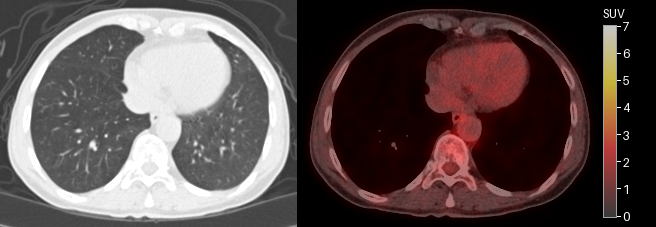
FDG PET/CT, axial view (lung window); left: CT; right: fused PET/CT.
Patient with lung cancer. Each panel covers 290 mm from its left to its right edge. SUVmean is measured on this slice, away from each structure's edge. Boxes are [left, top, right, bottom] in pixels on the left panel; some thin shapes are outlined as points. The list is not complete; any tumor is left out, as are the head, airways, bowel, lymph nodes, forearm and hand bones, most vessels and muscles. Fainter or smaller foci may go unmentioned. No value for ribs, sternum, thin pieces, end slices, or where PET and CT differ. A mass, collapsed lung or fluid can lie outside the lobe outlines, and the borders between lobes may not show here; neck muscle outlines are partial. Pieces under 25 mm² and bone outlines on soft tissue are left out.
The slice passes through the chest.
| Structure | Location | Uptake |
|---|---|---|
| lower lobe of the left lung | [171, 69, 269, 190] | mean SUV 0.5 |
| lower lobe of the right lung | [30, 65, 150, 193] | mean SUV 0.4 |
| middle lobe of the right lung | [50, 25, 144, 79] | mean SUV 0.3 |
| upper lobe of the left lung | outline 208,31 238,46 256,68 248,68 231,76 227,54 208,35 | - |
| heart muscle | outline 202,43 213,43 223,49 229,63 229,76 223,93 212,105 187,112 171,101 170,85 188,54 | mean SUV 1.6 |
| right atrium | [127, 71, 158, 104] | mean SUV 1.4 |
| left ventricle | [180, 49, 221, 99] | mean SUV 1.7 |
| right ventricle | [139, 40, 201, 87] | mean SUV 1.5 |
| aorta | [156, 116, 179, 141] | mean SUV 1.7 |
| IVC | [125, 93, 152, 112] | - |
| left paraspinal muscles | [154, 185, 199, 207] | mean SUV 0.8 |
| right paraspinal muscles | [100, 185, 144, 205] | mean SUV 0.8 |
| vertebrae (parts of two levels) | [120, 134, 175, 190] and [145, 193, 152, 205] | mean SUV 2.0 |
| right ribs | [31, 63, 46, 90] and [23, 108, 30, 132] and [30, 149, 44, 178] and [105, 160, 131, 189] and [59, 191, 86, 201] | - |
| left ribs | [217, 31, 233, 42] and [261, 68, 272, 88] and [270, 103, 275, 125] and [264, 137, 270, 158] and [228, 174, 253, 196] and [184, 183, 207, 195] | - |